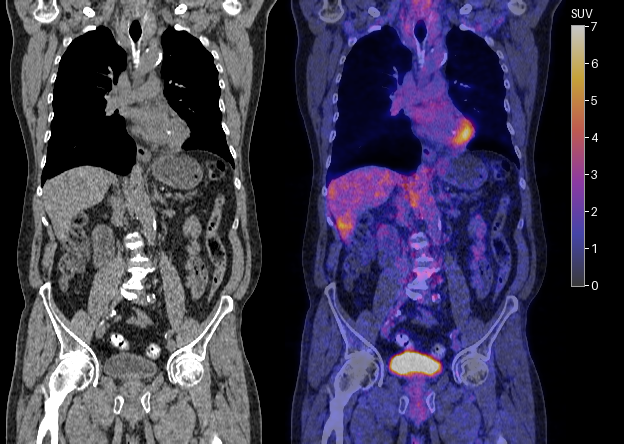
[18F]FDG PET/CT, coronal view; left: CT; right: fused PET/CT.
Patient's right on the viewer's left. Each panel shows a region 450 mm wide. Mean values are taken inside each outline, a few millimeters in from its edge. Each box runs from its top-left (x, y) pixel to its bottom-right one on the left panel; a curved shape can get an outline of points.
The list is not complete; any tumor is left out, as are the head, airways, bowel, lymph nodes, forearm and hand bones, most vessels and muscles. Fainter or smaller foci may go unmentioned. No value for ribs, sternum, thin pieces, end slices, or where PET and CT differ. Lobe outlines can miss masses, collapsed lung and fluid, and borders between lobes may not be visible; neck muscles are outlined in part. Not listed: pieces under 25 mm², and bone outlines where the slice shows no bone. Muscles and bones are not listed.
The plane lies in the middle of the trunk.
Left adrenal gland at (153, 185) to (166, 205). The right adrenal gland is at (117, 184) to (119, 192) and (108, 197) to (111, 201). Urinary bladder (104, 354) to (156, 377): peak above SUV 7, the top of the scale. Liver (43, 165) to (114, 241): SUVmean 2.6. The left lower lobe is at outline (205, 133) (209, 135) (209, 140) (216, 148) (227, 148) (229, 150) (234, 166) (227, 158) (209, 149) (202, 149) (201, 147) (184, 149) (181, 147) (190, 140) (191, 135) (192, 137) (199, 137), SUVmean 0.2, well below the liver. The right lower lobe is at (40, 109) to (135, 184), SUVmean 0.4, well below the liver. The right middle lobe is at (84, 105) to (121, 125). The left upper lobe is at (161, 28) to (227, 147), SUVmean 0.6, well below the liver. Right upper lobe (53, 26) to (125, 115): SUVmean 0.5, well below the liver. Pancreas: (174, 191) to (194, 199). Stomach, (151, 154) to (202, 188), SUVmean 1.1, below the liver. Left thyroid lobe (141, 9) to (154, 40): SUVmean 2.2, below the liver. Right thyroid lobe at (120, 15) to (127, 33). Myocardium, (163, 116) to (189, 151), SUVmean 4.4, above the liver. The left atrium is at (130, 105) to (169, 143), SUVmean 2.1, below the liver. The right atrium is at (129, 127) to (135, 136). Left ventricle, (164, 122) to (179, 141), SUVmean 3.5, above the liver. Aorta (129, 163) to (154, 239) and (136, 49) to (160, 76): SUVmean 2.1, below the liver. The left iliac artery is at (147, 294) to (154, 302) and (165, 330) to (172, 338). The left iliac vein is at (134, 292) to (146, 304). The left external iliac vein is at (167, 339) to (175, 351). Right iliac vein, (111, 290) to (121, 304) and (96, 324) to (105, 338), SUVmean 1.8, below the liver. The inferior vena cava is at (111, 193) to (123, 224) and (113, 178) to (116, 183). The portal and splenic vein is at (166, 193) to (171, 196). The pulmonary artery is at (111, 77) to (159, 106), SUVmean 1.9, below the liver.
There is increased uptake at (52, 217) to (65, 229), (126, 200) to (130, 205) and (125, 193) to (131, 198) (highest among them: peak SUV 5.6 in this picture).